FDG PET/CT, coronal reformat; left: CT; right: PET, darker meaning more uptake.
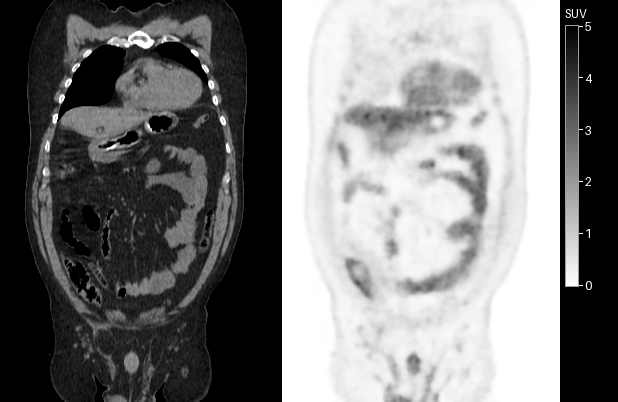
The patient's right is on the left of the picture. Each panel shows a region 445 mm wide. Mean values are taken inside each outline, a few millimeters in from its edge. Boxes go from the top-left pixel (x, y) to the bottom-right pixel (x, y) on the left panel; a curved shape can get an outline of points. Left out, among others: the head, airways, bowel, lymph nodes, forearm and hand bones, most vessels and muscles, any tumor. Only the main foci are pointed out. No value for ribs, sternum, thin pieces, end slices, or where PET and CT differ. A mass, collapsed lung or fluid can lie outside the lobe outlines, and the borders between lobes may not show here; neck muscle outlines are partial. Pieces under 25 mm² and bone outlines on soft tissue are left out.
The plane lies in the front part of the trunk.
Structures:
- Liver: (61, 107) to (152, 139); SUVmean 2.5
- Right middle lobe: (59, 75) to (117, 117); SUVmean 0.6
- Left upper lobe: outline (165, 42) (177, 42) (186, 47) (203, 70) (206, 83) (193, 69) (185, 66) (182, 62) (166, 55) (160, 55) (157, 52) (157, 47); SUVmean 0.5
- Right upper lobe: (74, 46) to (123, 74); SUVmean 0.5
- Stomach: (89, 128) to (140, 161) and (144, 111) to (177, 132); SUVmean 1.3
- Myocardium: (157, 68) to (201, 108); SUVmean 1.5
- Right atrium: (114, 74) to (130, 104); SUVmean 1.6
- Left ventricle: (167, 74) to (195, 103); SUVmean 1.8
- Right ventricle: (130, 61) to (166, 110); SUVmean 2.0
- Sternum: (125, 32) to (151, 48)
- Right ribs: (83, 51) to (90, 57) and (72, 63) to (78, 73) and (65, 79) to (70, 87) and (59, 95) to (63, 103) and (52, 114) to (57, 124) and (45, 140) to (48, 152) and (42, 170) to (44, 175)
- Left ribs: (169, 37) to (177, 41) and (190, 51) to (197, 57) and (202, 65) to (207, 73) and (208, 81) to (212, 89) and (213, 97) to (217, 104) and (220, 118) to (225, 125) and (226, 144) to (229, 152) and (226, 174) to (228, 182)